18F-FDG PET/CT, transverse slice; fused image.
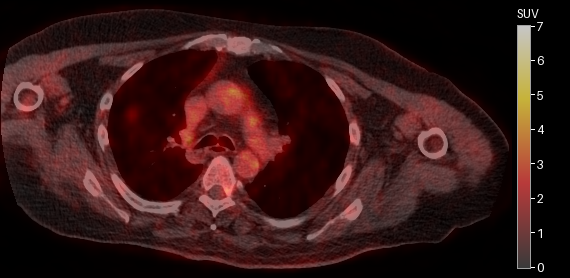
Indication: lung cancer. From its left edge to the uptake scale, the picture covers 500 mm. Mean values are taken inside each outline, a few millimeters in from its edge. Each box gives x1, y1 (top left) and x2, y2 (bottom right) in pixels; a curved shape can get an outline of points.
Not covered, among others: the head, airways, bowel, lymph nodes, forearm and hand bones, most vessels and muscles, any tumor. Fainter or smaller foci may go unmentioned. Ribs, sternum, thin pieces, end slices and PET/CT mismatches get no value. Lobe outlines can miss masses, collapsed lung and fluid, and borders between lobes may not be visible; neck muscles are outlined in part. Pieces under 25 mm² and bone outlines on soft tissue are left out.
Thoracic level.
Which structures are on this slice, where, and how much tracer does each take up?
Outlined structures:
Left lower lobe: x1=246 y1=166 x2=323 y2=216; SUVmean 0.6
Left upper lobe: x1=249 y1=61 x2=348 y2=190; SUVmean 0.6
Right upper lobe: x1=109 y1=51 x2=214 y2=199; SUVmean 0.8
Aorta: x1=209 y1=80 x2=242 y2=114 and x1=234 y1=151 x2=259 y2=177; SUVmean 2.5
Pulmonary artery: x1=243 y1=114 x2=273 y2=157; SUVmean 2.4
Left deep back muscles: x1=218 y1=209 x2=251 y2=233; SUVmean 0.7
Right deep back muscles: x1=178 y1=205 x2=210 y2=227; SUVmean 0.9
Left humerus: x1=418 y1=128 x2=447 y2=158; SUVmean 1.1
Right humerus: x1=14 y1=82 x2=42 y2=110; SUVmean 1.2
Left scapula: outline 357,199 360,201 361,208 354,219 335,220 317,236 308,239 309,235 322,229; SUVmean 1.4
Right scapula: outline 88,171 94,176 112,204 127,214 126,221 105,200 88,191 84,183; SUVmean 1.2
Sternum: x1=222 y1=37 x2=256 y2=53
Vertebra: x1=200 y1=157 x2=234 y2=214; SUVmean 2.0
Right ribs: x1=121 y1=63 x2=142 y2=80 and x1=100 y1=94 x2=111 y2=110 and x1=98 y1=125 x2=108 y2=151 and outline 114,175 132,194 146,202 182,202 175,213 140,210 120,193 112,179
Left ribs: x1=326 y1=78 x2=344 y2=100 and x1=349 y1=123 x2=359 y2=145 and x1=332 y1=166 x2=350 y2=196 and x1=262 y1=217 x2=300 y2=226